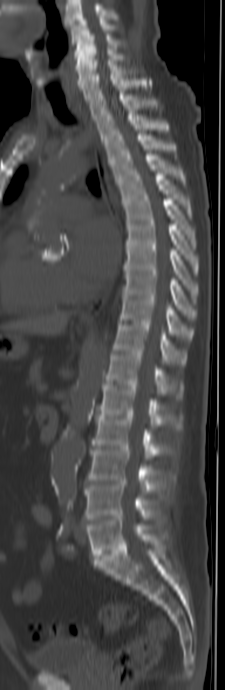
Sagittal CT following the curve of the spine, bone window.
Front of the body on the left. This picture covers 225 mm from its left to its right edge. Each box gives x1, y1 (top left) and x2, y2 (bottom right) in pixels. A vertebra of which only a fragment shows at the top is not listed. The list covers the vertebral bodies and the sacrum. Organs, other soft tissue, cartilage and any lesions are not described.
C2 at x1=64 y1=0 x2=82 y2=24 (cut by the top edge). The C3 vertebra is at x1=70 y1=23 x2=87 y2=39. The C4 vertebra is at x1=76 y1=35 x2=94 y2=49. C5: x1=76 y1=50 x2=94 y2=64. C6 at x1=79 y1=65 x2=96 y2=81. C7: x1=83 y1=80 x2=100 y2=99. The T1 vertebra is at x1=90 y1=100 x2=107 y2=115. T2 at x1=97 y1=118 x2=116 y2=139. The T3 vertebra is at x1=105 y1=138 x2=126 y2=159. The T4 vertebra is at x1=111 y1=158 x2=134 y2=179. The T5 vertebra is at x1=118 y1=178 x2=143 y2=200. T6: x1=125 y1=200 x2=151 y2=219. T7 at x1=128 y1=225 x2=155 y2=244. T8: x1=127 y1=250 x2=155 y2=269. T9: x1=125 y1=275 x2=155 y2=294. The T10 vertebra is at x1=122 y1=300 x2=153 y2=321. T11: x1=115 y1=325 x2=148 y2=354. The T12 vertebra is at x1=108 y1=355 x2=138 y2=384. L1: x1=101 y1=385 x2=134 y2=414. The L2 vertebra is at x1=95 y1=420 x2=130 y2=446. L3 at x1=90 y1=450 x2=128 y2=479. L4 at x1=86 y1=485 x2=122 y2=516. L5 at x1=88 y1=520 x2=122 y2=551. Sacrum and coccyx: x1=94 y1=540 x2=192 y2=674.